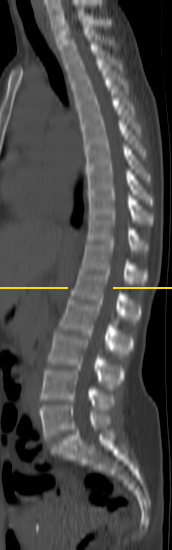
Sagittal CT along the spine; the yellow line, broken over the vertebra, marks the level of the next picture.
Level: L1.
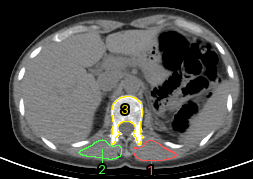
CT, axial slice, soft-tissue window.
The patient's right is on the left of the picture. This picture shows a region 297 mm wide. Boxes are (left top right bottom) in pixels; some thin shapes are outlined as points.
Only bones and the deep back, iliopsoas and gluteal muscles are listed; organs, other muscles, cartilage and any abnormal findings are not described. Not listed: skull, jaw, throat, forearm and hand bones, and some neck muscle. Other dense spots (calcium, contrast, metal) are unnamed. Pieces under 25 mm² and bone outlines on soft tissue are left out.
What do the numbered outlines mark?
1: left deep back muscles
2: right deep back muscles
3: L1 vertebra
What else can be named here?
Left 8th rib: (216 44 223 53)
Left 9th rib: (228 67 232 77)
Left 10th rib: (227 96 231 110)
Left 11th rib: (200 133 212 145)
Left 12th rib: (165 143 180 147)
Right 8th rib: (31 48 39 56)
Right 9th rib: (19 69 23 79)
Right 10th rib: (20 100 23 114)
Right 11th rib: (42 138 54 148)
Right 12th rib: (73 142 87 146)
Right psoas: (105 119 108 125)